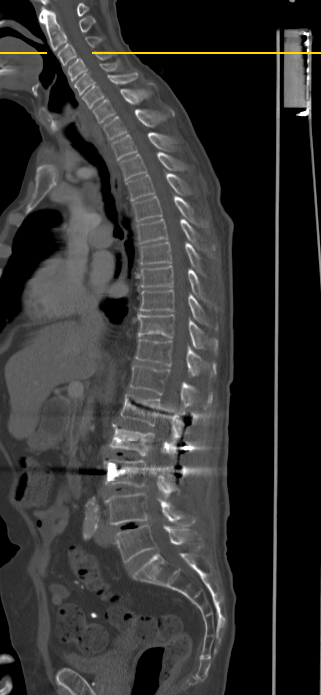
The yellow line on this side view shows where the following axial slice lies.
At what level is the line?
The line crosses the C3 vertebral body.
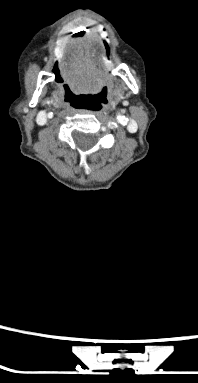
CT, axial slice, soft-tissue window.
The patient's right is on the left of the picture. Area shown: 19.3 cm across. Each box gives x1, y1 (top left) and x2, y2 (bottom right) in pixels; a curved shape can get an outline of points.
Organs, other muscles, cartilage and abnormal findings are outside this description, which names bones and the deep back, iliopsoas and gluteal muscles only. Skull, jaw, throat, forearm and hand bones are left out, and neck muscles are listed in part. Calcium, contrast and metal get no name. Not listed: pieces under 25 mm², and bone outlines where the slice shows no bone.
C3 vertebra: x1=59 y1=114 x2=99 y2=146. Part of C4: outline 106,135 113,137 113,143 108,148 99,148 85,158 88,167 88,173 86,173 85,167 80,166 80,154 77,149 83,152 90,151.